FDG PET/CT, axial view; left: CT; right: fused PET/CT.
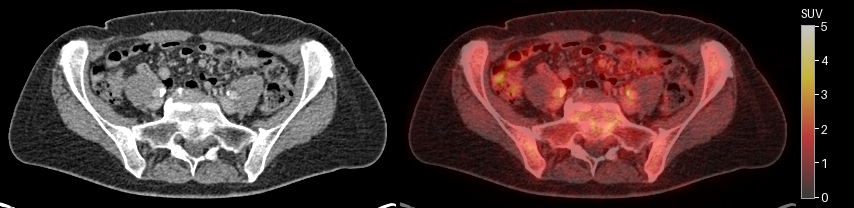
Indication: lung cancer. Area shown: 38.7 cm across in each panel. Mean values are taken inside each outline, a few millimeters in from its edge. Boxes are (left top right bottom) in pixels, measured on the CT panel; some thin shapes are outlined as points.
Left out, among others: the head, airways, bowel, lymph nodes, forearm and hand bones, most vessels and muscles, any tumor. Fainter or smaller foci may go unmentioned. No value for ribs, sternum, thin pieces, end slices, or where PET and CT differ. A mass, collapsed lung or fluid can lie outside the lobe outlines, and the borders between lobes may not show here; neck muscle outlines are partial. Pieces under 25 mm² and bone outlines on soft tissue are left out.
Pelvic level.
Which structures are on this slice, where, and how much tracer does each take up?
| Structure | Location | Uptake |
|---|---|---|
| left iliac artery | (227 90 235 98) | - |
| right iliac artery | (155 85 164 95) | - |
| left iliac vein | (219 98 238 113) | - |
| right iliac vein | (149 96 161 109) | - |
| left paraspinal muscles | (198 159 240 183) | mean SUV 0.8 |
| right paraspinal muscles | (149 156 186 181) | mean SUV 0.9 |
| left gluteus medius | outline 330,79 335,84 335,97 328,123 308,140 296,144 275,160 269,160 282,133 313,103 | mean SUV 0.8 |
| right gluteus medius | outline 55,81 61,82 114,142 120,153 118,157 62,120 53,98 | mean SUV 0.8 |
| left psoas muscle | (233 76 261 110) | mean SUV 1.0 |
| left iliacus muscle | outline 301,68 303,90 300,100 280,121 272,126 261,126 261,119 280,110 292,98 | - |
| right psoas muscle | (125 74 157 106) | mean SUV 1.1 |
| right iliacus muscle | outline 87,87 105,104 129,120 126,123 116,123 105,117 88,97 | mean SUV 1.1 |
| left iliac bone | outline 309,41 318,42 325,48 331,59 332,75 278,133 264,158 260,174 249,181 244,165 259,133 285,121 301,100 306,73 301,44 | mean SUV 1.7 |
| right iliac bone | outline 79,39 87,45 83,64 86,97 102,118 131,131 138,154 144,161 140,177 125,167 118,145 76,97 65,77 62,48 | mean SUV 1.7 |
| sacrum | (132 101 257 170) | mean SUV 1.8 |